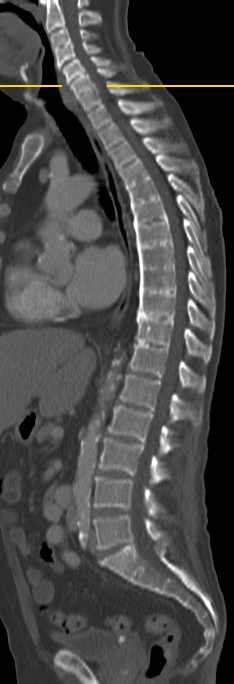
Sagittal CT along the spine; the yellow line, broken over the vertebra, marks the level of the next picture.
The line runs through the body of C6.
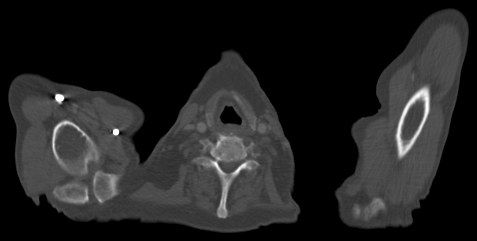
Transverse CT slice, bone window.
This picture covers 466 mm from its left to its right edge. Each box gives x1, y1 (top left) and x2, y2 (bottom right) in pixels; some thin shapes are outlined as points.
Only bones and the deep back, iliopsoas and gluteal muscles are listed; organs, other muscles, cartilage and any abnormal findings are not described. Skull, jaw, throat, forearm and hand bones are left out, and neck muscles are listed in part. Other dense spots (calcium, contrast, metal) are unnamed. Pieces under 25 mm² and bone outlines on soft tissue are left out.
[{"structure": "C6 vertebra", "location": "x1=200 y1=134 x2=253 y2=161"}, {"structure": "part of C7", "location": "outline 210,151 228,160 217,160 217,166 227,174 233,173 246,160 259,164 254,169 241,169 231,180 226,190 226,216 217,213 223,193 217,170 194,161 203,156 216,160"}, {"structure": "left clavicle", "location": "x1=355 y1=208 x2=359 y2=214"}, {"structure": "right clavicle", "location": "x1=92 y1=171 x2=120 y2=201"}, {"structure": "left humerus", "location": "x1=394 y1=83 x2=430 y2=160"}, {"structure": "right humerus", "location": "x1=52 y1=119 x2=99 y2=177"}, {"structure": "left scapula", "location": "x1=367 y1=199 x2=384 y2=214"}, {"structure": "right scapula", "location": "x1=54 y1=170 x2=95 y2=204"}, {"structure": "left deep back muscles (part)", "location": "x1=232 y1=177 x2=259 y2=207"}, {"structure": "right deep back muscles (part)", "location": "x1=187 y1=173 x2=216 y2=203"}]